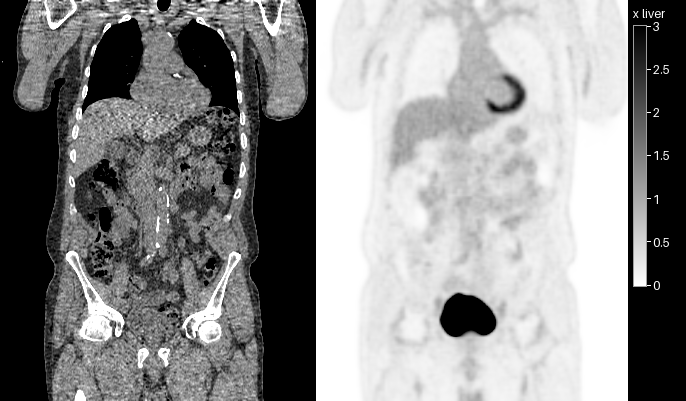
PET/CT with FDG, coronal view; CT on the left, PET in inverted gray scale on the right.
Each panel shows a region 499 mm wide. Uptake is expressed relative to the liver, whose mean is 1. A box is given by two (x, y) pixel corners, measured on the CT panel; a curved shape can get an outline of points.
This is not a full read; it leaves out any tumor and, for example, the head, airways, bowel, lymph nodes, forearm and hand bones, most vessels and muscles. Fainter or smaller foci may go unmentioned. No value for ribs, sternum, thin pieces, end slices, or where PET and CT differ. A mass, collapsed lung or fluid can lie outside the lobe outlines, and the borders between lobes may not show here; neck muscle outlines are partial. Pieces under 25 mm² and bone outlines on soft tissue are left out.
The plane lies in the middle of the trunk.
Urinary bladder (127, 307)-(173, 333): peak above 3 times the liver's mean, the top of the scale. The gallbladder is at (104, 140)-(125, 159), mean uptake 0.3 times the liver's. Liver, (75, 100)-(179, 176), here 1.0 times the whole liver's mean. The left lower lobe is at outline (225, 101) (231, 102) (232, 104) (237, 104) (238, 115) (228, 107) (211, 106) (212, 104) (217, 104) (218, 102). Right lower lobe: outline (104, 97) (120, 97) (121, 98) (122, 98) (122, 99) (119, 99) (119, 98) (118, 97) (109, 97) (108, 98) (108, 99) (101, 99) (100, 100) (94, 100) (93, 101) (93, 103) (91, 103) (89, 105) (89, 106) (87, 106) (85, 108) (85, 109) (83, 111) (83, 112) (82, 112) (82, 107) (83, 106) (83, 104) (85, 101) (89, 101) (90, 100) (95, 100) (96, 99) (96, 98) (103, 98). Right middle lobe (85, 67)-(134, 100): mean uptake 0.2 times the liver's. Left upper lobe (179, 23)-(237, 104): mean uptake 0.2 times the liver's. Right upper lobe (91, 22)-(141, 69): mean uptake 0.1 times the liver's. The pancreas is at (129, 154)-(153, 194) and (177, 145)-(190, 159), mean uptake 0.6 times the liver's. Stomach (188, 127)-(210, 147): mean uptake 0.8 times the liver's. The left thyroid lobe is at (166, 0)-(178, 15), mean uptake 0.5 times the liver's. Right thyroid lobe: (150, 0)-(157, 12). Myocardium, outline (183, 78) (198, 79) (208, 89) (210, 95) (209, 103) (199, 115) (175, 115) (167, 107) (166, 95) (173, 106) (181, 111) (195, 111) (204, 101) (202, 89) (192, 82) (179, 81) (179, 79), mean uptake 1.8 times the liver's. The right atrium is at (130, 72)-(163, 109), mean uptake 0.9 times the liver's. The left ventricle is at (166, 82)-(203, 110), mean uptake 1.2 times the liver's. Right ventricle at (155, 102)-(168, 113). The aorta is at (143, 37)-(173, 90) and (156, 186)-(168, 242), mean uptake 0.8 times the liver's. Left common iliac artery: (159, 243)-(165, 257). Left external iliac artery: (183, 300)-(187, 305). Right iliac artery: outline (155, 243) (158, 244) (158, 248) (156, 249) (152, 260) (145, 265) (141, 265) (141, 259) (148, 253) (152, 252) (152, 250) (155, 248). Right external iliac artery: (122, 299)-(126, 302). Left external iliac or femoral vein at (182, 306)-(189, 315). The right external iliac vein is at (121, 303)-(128, 312). Right common iliac vein at (145, 246)-(151, 251). The inferior vena cava is at (143, 208)-(155, 242), mean uptake 0.7 times the liver's. Portal and splenic vein: (127, 132)-(132, 137). Pulmonary artery (164, 54)-(182, 71): mean uptake 0.9 times the liver's. The left gluteus medius is at (232, 269)-(250, 322), mean uptake 0.2 times the liver's. Right gluteus medius, (52, 274)-(71, 331), mean uptake 0.3 times the liver's. Left gluteus minimus, (224, 277)-(239, 328), mean uptake 0.2 times the liver's. Right gluteus minimus, (71, 269)-(83, 320), mean uptake 0.3 times the liver's. Left iliopsoas, (183, 262)-(225, 311) and (209, 337)-(229, 363), mean uptake 0.3 times the liver's. Right iliopsoas (84, 266)-(126, 308) and (84, 347)-(97, 365): mean uptake 0.3 times the liver's. Left ilium and acetabulum, outline (232, 252) (238, 253) (240, 257) (227, 277) (219, 306) (219, 315) (217, 318) (207, 318) (202, 321) (199, 325) (201, 327) (195, 332) (195, 336) (190, 339) (183, 333) (183, 322) (188, 316) (204, 310) (208, 305) (214, 290) (218, 286) (218, 282) (224, 276) (229, 256), mean uptake 0.4 times the liver's. The left pubic bone is at (157, 347)-(168, 365), mean uptake 0.4 times the liver's. The right ilium and acetabulum are at outline (69, 250) (73, 250) (78, 256) (82, 273) (102, 302) (121, 316) (123, 331) (119, 336) (115, 336) (114, 324) (104, 318) (93, 317) (88, 311) (88, 303) (84, 295) (82, 282) (66, 260) (65, 255), mean uptake 0.3 times the liver's. The right pubic bone is at (138, 347)-(148, 366). The left femur is at (198, 321)-(220, 343), mean uptake 0.2 times the liver's. Right femur, (80, 316)-(111, 340) and (74, 388)-(85, 400), mean uptake 0.2 times the liver's. Left humerus (255, 0)-(283, 36): mean uptake 0.1 times the liver's. Right humerus (44, 0)-(75, 28): mean uptake 0.2 times the liver's. The right ribs are at (118, 16)-(129, 22) and (103, 23)-(109, 31) and (91, 45)-(95, 55) and (85, 66)-(89, 77) and (82, 86)-(87, 97) and (76, 108)-(81, 119) and (72, 126)-(76, 138) and (70, 149)-(75, 161) and (69, 177)-(74, 186) and (70, 205)-(75, 214). Left ribs: (196, 18)-(207, 27) and (218, 31)-(223, 39) and (230, 51)-(234, 60) and (235, 72)-(238, 81) and (236, 91)-(241, 101) and (240, 113)-(243, 125) and (241, 135)-(246, 148) and (239, 162)-(243, 178) and (233, 189)-(239, 198) and (226, 215)-(229, 219).
Increased uptake in or close to the urinary bladder lies at (124, 293)-(179, 336); peak above 3 times the liver's mean, the top of the scale. The bladder's area of uptake on PET is larger than its outline on the CT.